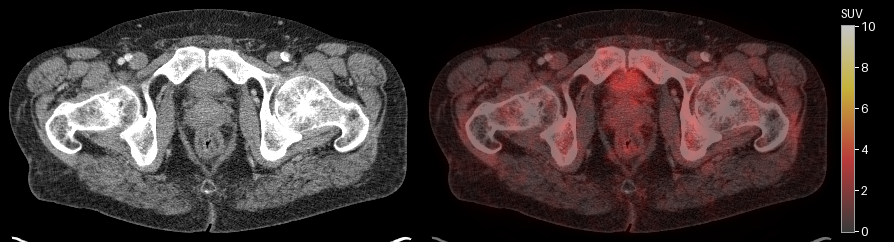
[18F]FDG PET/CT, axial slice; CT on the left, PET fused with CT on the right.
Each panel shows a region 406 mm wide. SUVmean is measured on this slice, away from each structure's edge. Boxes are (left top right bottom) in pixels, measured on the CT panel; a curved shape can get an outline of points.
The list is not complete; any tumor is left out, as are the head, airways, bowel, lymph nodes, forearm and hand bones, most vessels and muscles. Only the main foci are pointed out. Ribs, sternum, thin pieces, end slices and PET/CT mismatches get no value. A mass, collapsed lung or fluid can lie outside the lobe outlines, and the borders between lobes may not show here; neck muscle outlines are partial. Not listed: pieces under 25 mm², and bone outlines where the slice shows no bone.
The slice passes through the pelvis.
[{"structure": "urinary bladder", "location": "(188 73 227 95)", "uptake": "peak SUV 3.8 in this picture"}, {"structure": "left femoral artery", "location": "(280 52 290 60)"}, {"structure": "right femoral artery", "location": "(117 54 130 63)"}, {"structure": "left femoral vein", "location": "(267 52 281 65)"}, {"structure": "right femoral vein", "location": "(130 52 146 68)"}, {"structure": "left gluteus maximus", "location": "(236 147 372 210)", "uptake": "SUVmean about 0.7"}, {"structure": "right gluteus maximus", "location": "(68 155 187 213)", "uptake": "SUVmean about 0.7"}, {"structure": "left iliopsoas", "location": "(302 54 336 90)", "uptake": "SUVmean about 1.1"}, {"structure": "right iliopsoas", "location": "(85 63 112 85)", "uptake": "SUVmean about 1.1"}, {"structure": "left acetabulum, ischium and pubic bone", "location": "outline 211,49 235,51 265,74 278,75 278,82 270,92 270,111 276,112 301,135 287,146 286,153 279,159 267,160 260,153 262,84 255,77 236,83 221,71 211,68 208,65", "uptake": "SUVmean about 1.8"}, {"structure": "right acetabulum and ischium", "location": "(120 84 156 167)", "uptake": "SUVmean about 1.7"}, {"structure": "right pubic bone", "location": "(156 46 204 83)", "uptake": "SUVmean about 2.1"}, {"structure": "left femur", "location": "(274 75 369 151)", "uptake": "SUVmean about 1.1"}, {"structure": "right femur", "location": "(45 85 140 153)", "uptake": "SUVmean about 1.0"}]